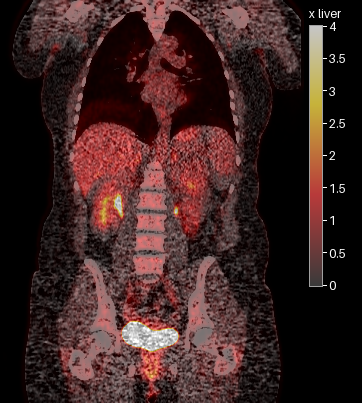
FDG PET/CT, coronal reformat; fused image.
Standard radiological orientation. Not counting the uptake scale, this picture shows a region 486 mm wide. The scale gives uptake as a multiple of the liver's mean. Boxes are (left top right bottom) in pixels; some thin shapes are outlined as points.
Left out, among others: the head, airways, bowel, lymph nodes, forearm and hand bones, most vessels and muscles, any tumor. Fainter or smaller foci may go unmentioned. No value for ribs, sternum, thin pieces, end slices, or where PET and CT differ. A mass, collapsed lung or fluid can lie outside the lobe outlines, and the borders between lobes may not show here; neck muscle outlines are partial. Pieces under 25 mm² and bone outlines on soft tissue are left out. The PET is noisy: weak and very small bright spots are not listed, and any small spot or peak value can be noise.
The plane lies in the middle of the trunk.
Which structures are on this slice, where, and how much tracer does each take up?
On this slice:
- Left adrenal gland: (172 158 174 163)
- Right adrenal gland: (132 167 138 178)
- Urinary bladder: (129 331 138 340)
- Left kidney: (170 169 209 225); mean uptake 1.1 times the liver's
- Right kidney: (90 185 132 239); mean uptake 1.5 times the liver's
- Liver: (74 125 145 204); mean uptake on this slice 1.1 times the whole liver's mean
- Left lower lobe: (170 86 234 141); mean uptake 0.2 times the liver's
- Right lower lobe: (74 85 155 144); mean uptake 0.4 times the liver's
- Right middle lobe: (82 78 129 97); mean uptake 0.2 times the liver's
- Left upper lobe: (164 13 227 96); mean uptake 0.3 times the liver's
- Right upper lobe: (85 13 150 83); mean uptake 0.2 times the liver's
- Spleen: (192 127 233 191); mean uptake 0.7 times the liver's
- Stomach: (172 130 204 154); mean uptake 0.9 times the liver's
- Left atrium: (143 79 172 102); mean uptake 0.8 times the liver's
- Aorta: (156 119 169 160) and (164 40 177 52); mean uptake 0.8 times the liver's
- Left iliac vein: (162 276 179 302)
- Pulmonary artery: (170 56 183 66) and (129 73 134 77); mean uptake 0.8 times the liver's
- Left gluteus maximus: (219 385 230 402) and (239 315 243 333); mean uptake 0.2 times the liver's
- Right gluteus maximus: (75 394 83 402)
- Left gluteus medius: (207 265 241 342); mean uptake 0.3 times the liver's
- Right gluteus medius: (59 267 93 352); mean uptake 0.3 times the liver's
- Left gluteus minimus: (211 309 225 339); mean uptake 0.3 times the liver's
- Right gluteus minimus: outline 94,299 95,316 83,343 81,346 77,346 84,330 86,315; mean uptake 0.3 times the liver's
- Left iliopsoas: (165 193 196 296); mean uptake 0.2 times the liver's away from the focus
- Right iliopsoas: (100 192 137 296); mean uptake 0.3 times the liver's
- Left ilium and acetabulum: (184 256 214 349); mean uptake 0.6 times the liver's
- Left inferior pubic (ischiopubic) ramus: (168 363 177 374)
- Left acetabulum: (193 346 197 348)
- Right ilium and acetabulum: outline 86,258 91,258 99,268 106,292 112,300 114,324 120,339 120,351 118,352 108,351 114,345 114,341 111,338 103,333 93,333 92,324 98,311 98,296 93,274 84,263; mean uptake 0.6 times the liver's
- Right inferior pubic (ischiopubic) ramus: (128 365 135 376)
- Sacrum: (143 280 155 282)
- Left femur: (193 328 236 374); mean uptake 0.4 times the liver's
- Right femur: (68 331 110 380); mean uptake 0.4 times the liver's
- Right humerus: (60 3 67 9)
- Left scapula: (222 6 247 28); mean uptake 0.4 times the liver's
- Right scapula: (65 0 92 22); mean uptake 0.5 times the liver's
- Vertebrae (parts of 10 levels): (135 0 147 0) and (142 1 169 18) and (148 19 164 31) and (152 32 160 39) and (149 163 159 168) and (141 171 164 188) and (137 192 165 209) and (137 214 165 229) and (134 233 163 250) and (133 255 164 273); mean uptake 0.9 times the liver's
- Right ribs: (131 4 142 11) and (111 16 122 25) and (98 38 102 44) and (87 59 90 65) and (82 78 84 85) and (78 94 81 100) and (76 104 80 110) and (74 116 77 124) and (72 130 75 138) and (70 152 72 160) and (74 182 77 190)
- Left ribs: (168 4 180 11) and (185 13 198 24) and (165 16 167 20) and (207 35 212 40) and (218 53 222 59) and (225 72 227 78) and (230 89 232 97) and (230 103 233 109) and (233 116 236 124) and (236 132 238 141) and (236 155 238 165) and (230 183 233 192)
Increased uptake in or close to the urinary bladder lies at (121 321 178 351); peak above 4 times the liver's mean, the top of the scale. On PET there is increased uptake at (189 185 192 187), in or next to the left kidney (peak uptake 2.1 times the liver's mean). On PET there is increased uptake at (100 195 108 225) and (113 193 122 216), in or next to the right kidney (highest among them: peak above 4 times the liver's mean, the top of the scale). The bladder's uptake reaches beyond its CT outline.
Focal uptake over the left psoas, at (174 207 177 214): peak above 4 times the liver's mean, the top of the scale.
There is also increased uptake at (148 372 152 377) and (154 369 155 373) (highest among them: peak uptake 2.5 times the liver's mean), outside the named organs.